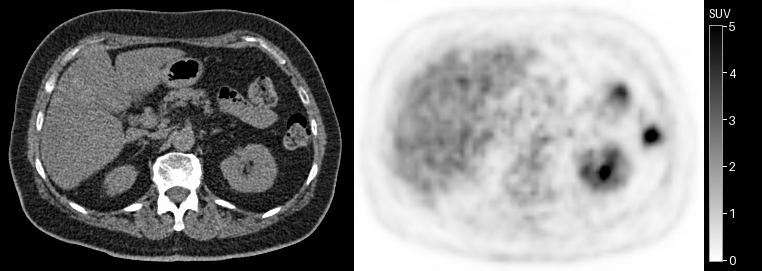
[18F]FDG PET/CT, axial slice; left: CT; right: PET, darker meaning more uptake.
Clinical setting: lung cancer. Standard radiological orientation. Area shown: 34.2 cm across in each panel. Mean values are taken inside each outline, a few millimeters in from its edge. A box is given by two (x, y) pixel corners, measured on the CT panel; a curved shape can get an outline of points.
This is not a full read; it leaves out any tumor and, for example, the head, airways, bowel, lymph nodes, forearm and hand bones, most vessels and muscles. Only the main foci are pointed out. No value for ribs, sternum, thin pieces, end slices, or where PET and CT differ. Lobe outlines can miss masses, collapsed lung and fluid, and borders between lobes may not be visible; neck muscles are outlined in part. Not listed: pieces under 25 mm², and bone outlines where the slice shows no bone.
Abdominal level.
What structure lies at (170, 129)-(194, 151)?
Aorta, mean SUV 1.9.
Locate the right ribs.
At (38, 112)-(43, 128) and (36, 158)-(43, 177) and (70, 203)-(86, 212) and (124, 204)-(140, 209).
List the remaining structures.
Left ribs: (299, 87)-(307, 102) and (312, 120)-(315, 134) and (307, 164)-(317, 183) and (216, 200)-(235, 208) and (264, 207)-(280, 216)
Stomach with its contents: (135, 56)-(203, 92); mean SUV 1.0
Right kidney: (104, 164)-(137, 194)
Vertebrae (parts of two levels): (155, 152)-(200, 214) and outline (187, 200) (192, 203) (192, 208) (187, 208) (181, 213) (183, 228) (175, 229) (175, 213) (170, 209) (165, 211) (162, 207) (167, 201) (174, 204) (175, 208) (178, 209); mean SUV 1.7
Portal or splenic vein: (142, 112)-(157, 126) and (175, 101)-(186, 106)
Pancreas: (161, 87)-(212, 114); mean SUV 1.1
Left kidney: (221, 144)-(277, 191); mean SUV 2.9
IVC: (147, 129)-(166, 139)
Left paraspinal muscles: (185, 206)-(249, 239); mean SUV 0.6
Right paraspinal muscles: (108, 210)-(170, 237); mean SUV 0.8
Liver: (41, 47)-(183, 188); mean SUV 2.1
Left adrenal: (211, 129)-(220, 132)
On PET there is increased uptake at (243, 162)-(258, 181), in or next to the left kidney (peak above the display maximum of SUV 5).
There is increased uptake outside the named organs at (291, 129)-(304, 142) (peak above the display maximum of SUV 5).